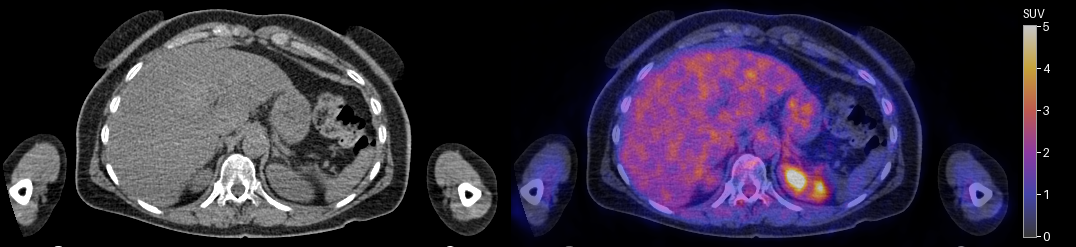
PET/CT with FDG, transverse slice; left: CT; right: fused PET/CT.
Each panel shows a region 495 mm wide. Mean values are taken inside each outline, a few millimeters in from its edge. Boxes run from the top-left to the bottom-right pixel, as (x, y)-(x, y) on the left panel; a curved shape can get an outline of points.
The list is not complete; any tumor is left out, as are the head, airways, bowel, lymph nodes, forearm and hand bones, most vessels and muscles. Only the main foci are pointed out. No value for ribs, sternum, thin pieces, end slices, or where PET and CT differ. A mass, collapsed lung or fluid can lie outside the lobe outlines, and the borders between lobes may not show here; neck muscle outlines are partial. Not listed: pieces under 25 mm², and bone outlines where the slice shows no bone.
Abdominal level.
Structures:
Left adrenal: (272, 147)-(283, 157)
Right adrenal: (215, 138)-(223, 152)
Left kidney: (266, 164)-(311, 200); mean SUV 4.2
Right kidney: (192, 170)-(211, 191)
Liver: (109, 42)-(294, 206); mean SUV 2.2
Spleen: (300, 153)-(370, 202)
Stomach with its contents: (269, 90)-(310, 143); mean SUV 2.1
Aorta: (241, 133)-(268, 157); mean SUV 1.8
IVC: (220, 124)-(233, 134)
Left paraspinal muscles: (243, 204)-(302, 225); mean SUV 1.1
Right paraspinal muscles: (180, 204)-(236, 225); mean SUV 1.3
Left humerus: (458, 183)-(480, 206); mean SUV 0.8
Right humerus: (10, 178)-(31, 204); mean SUV 0.7
Vertebra: (218, 155)-(260, 205); mean SUV 1.6
Right ribs: (126, 64)-(140, 80) and (111, 98)-(119, 111) and (101, 127)-(108, 143) and (107, 164)-(117, 183) and (202, 186)-(219, 206) and (138, 201)-(162, 212)
Left ribs: (348, 70)-(364, 85) and (371, 99)-(380, 114) and (378, 126)-(385, 142) and (371, 163)-(379, 178) and (257, 185)-(289, 210) and (337, 195)-(354, 206)
Increased uptake in or close to the left kidney lies at (275, 169)-(294, 189) and (305, 182)-(312, 192); brightest of these: peak above the display maximum of SUV 5.